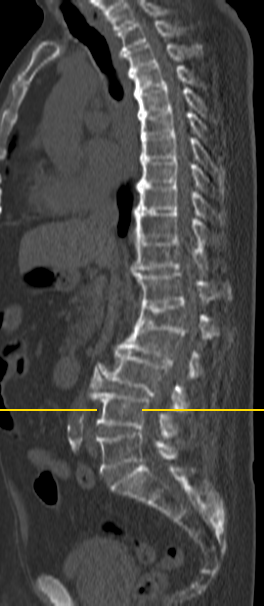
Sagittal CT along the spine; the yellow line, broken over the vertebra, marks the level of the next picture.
The slice is at L4.
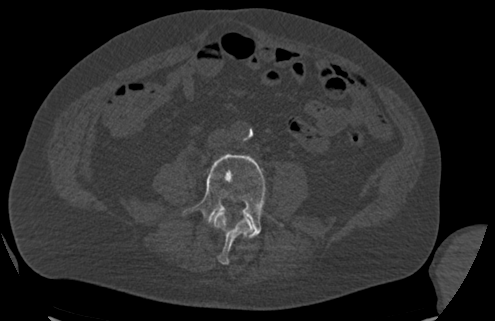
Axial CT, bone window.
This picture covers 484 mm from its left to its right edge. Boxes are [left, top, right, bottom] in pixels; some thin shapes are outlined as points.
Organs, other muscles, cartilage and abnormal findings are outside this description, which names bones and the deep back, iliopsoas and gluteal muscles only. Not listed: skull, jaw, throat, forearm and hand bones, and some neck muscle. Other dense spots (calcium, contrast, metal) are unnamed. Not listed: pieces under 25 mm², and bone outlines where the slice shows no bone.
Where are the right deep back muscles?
At [150, 219, 217, 269].
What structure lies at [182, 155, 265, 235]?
L4 vertebra.
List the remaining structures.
Left deep back muscles: [235, 231, 307, 283]
Part of L3: outline 243,218 250,221 251,237 244,234 236,235 227,252 227,263 220,263 217,256 222,252 226,233 235,229 237,222 and [213, 213, 224, 228]
Left psoas: [271, 162, 306, 215]
Right psoas: [154, 148, 200, 201]